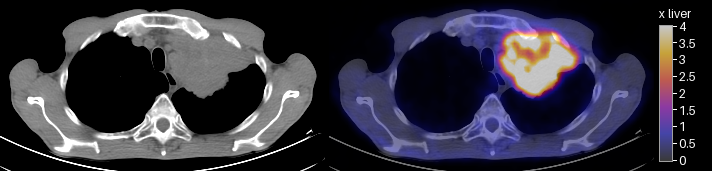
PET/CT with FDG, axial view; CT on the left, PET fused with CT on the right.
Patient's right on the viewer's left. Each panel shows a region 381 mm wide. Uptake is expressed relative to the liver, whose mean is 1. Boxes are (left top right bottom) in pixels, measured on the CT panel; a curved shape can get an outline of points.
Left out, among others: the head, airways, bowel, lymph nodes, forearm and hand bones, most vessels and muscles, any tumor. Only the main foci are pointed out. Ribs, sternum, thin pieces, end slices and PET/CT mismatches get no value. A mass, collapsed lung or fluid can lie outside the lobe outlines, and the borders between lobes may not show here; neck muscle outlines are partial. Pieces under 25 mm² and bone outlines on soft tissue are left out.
Chest.
Left lower lobe at (207 111 238 131). Left upper lobe (172 64 264 132): mean uptake 0.2 times the liver's. Right upper lobe, (68 35 168 131), mean uptake 0.1 times the liver's. The left deep back muscles are at (168 139 188 153), mean uptake 0.6 times the liver's. The right deep back muscles are at (135 138 158 154), mean uptake 0.5 times the liver's. Left scapula: outline 287,91 297,91 298,94 284,100 278,116 260,135 259,140 262,144 244,142 233,149 236,140 254,136 277,115 283,95. Right scapula: outline 30,96 42,98 45,114 65,136 83,142 95,141 98,150 91,145 79,144 74,144 65,151 59,150 57,147 62,143 61,135 46,119 42,108 37,103 28,101. Sternum at (134 13 187 29). The vertebrae (parts of two levels) are at (149 95 175 117) and (134 117 190 141) and (159 138 166 143). Right ribs at (81 34 98 49) and (61 72 67 89) and (66 108 79 124) and outline 149,116 147,124 134,134 114,138 99,137 101,134 128,131 138,126 145,117. The left ribs are at (196 29 208 39) and (224 34 239 47) and (256 57 265 72) and (263 84 270 101) and (232 113 256 132) and (176 115 185 129).
Increased uptake in the chest, left of the midline, next to the left upper lobe covers (168 29 250 97) (peak above 4 times the liver's mean, the top of the scale).